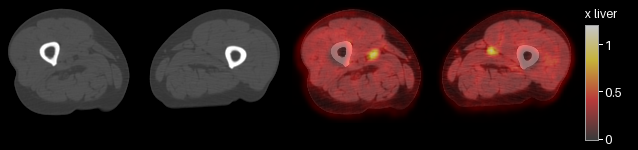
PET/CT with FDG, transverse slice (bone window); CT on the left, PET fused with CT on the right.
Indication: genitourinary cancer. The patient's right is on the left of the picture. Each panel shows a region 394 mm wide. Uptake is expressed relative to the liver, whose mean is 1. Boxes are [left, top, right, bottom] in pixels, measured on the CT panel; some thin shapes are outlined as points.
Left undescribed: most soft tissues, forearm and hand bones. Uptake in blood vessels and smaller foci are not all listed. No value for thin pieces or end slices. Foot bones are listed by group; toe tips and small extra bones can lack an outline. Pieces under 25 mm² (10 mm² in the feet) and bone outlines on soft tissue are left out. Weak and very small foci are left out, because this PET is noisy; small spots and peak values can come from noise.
Thigh level.
Outlined structures:
Left femur: [224, 45, 246, 68]; mean uptake 0.2 times the liver's
Right femur: [39, 41, 60, 66]; mean uptake 0.2 times the liver's